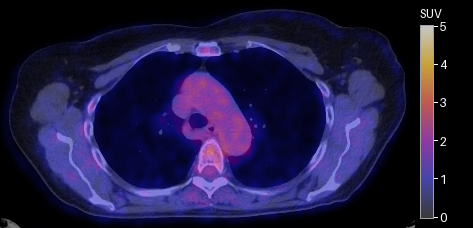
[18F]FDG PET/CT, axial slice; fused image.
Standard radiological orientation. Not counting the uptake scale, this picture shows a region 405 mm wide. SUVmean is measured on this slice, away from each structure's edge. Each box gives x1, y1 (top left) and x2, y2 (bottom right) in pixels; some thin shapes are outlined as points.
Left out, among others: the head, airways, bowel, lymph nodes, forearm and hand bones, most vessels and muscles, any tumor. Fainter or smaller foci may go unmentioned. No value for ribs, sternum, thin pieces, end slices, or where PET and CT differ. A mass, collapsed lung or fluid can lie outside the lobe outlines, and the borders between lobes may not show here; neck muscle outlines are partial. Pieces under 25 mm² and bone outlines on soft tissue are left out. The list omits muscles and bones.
Chest.
Left lower lobe x1=229 y1=154 x2=310 y2=185: SUVmean 0.6. Right lower lobe at x1=166 y1=171 x2=187 y2=185. Left upper lobe, x1=208 y1=48 x2=325 y2=156, SUVmean 0.4. Right upper lobe, x1=95 y1=52 x2=200 y2=187, SUVmean 0.5. The aorta is at x1=185 y1=74 x2=251 y2=154, SUVmean 2.0.